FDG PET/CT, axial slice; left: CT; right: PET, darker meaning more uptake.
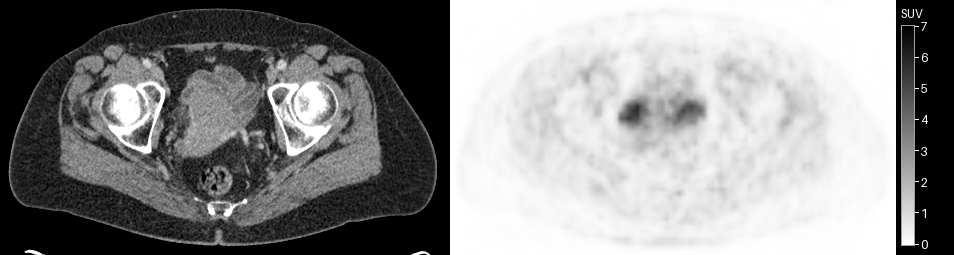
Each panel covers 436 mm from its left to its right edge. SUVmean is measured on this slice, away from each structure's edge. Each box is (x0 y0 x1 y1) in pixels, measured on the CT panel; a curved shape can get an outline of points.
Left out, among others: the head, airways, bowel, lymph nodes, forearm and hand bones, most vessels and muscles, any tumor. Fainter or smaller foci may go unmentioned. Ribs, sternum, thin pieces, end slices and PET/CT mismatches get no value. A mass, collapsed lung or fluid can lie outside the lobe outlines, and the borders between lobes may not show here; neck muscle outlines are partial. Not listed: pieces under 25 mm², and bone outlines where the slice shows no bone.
Pelvic level.
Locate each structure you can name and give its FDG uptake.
Anatomy and uptake:
Left external iliac or femoral artery: (277 60 286 70)
Right external iliac or femoral artery: (142 58 150 66)
Left external iliac or femoral vein: (267 67 278 82)
Right external iliac or femoral vein: (150 66 163 80)
Left gluteus maximus: outline 371,131 378,144 378,165 372,173 322,191 281,216 249,222 241,219 241,212 262,195 280,188 305,167 341,151; SUVmean about 0.7
Right gluteus maximus: outline 68,135 136,167 183,194 195,206 195,216 190,219 174,216 148,207 109,185 74,176 62,162 62,146; SUVmean about 0.7
Left gluteus medius: (342 94 372 142); SUVmean about 1.0
Right gluteus medius: (67 89 84 133); SUVmean about 0.9
Left gluteus minimus: (331 95 352 136)
Right gluteus minimus: outline 87,86 89,86 87,100 90,108 106,126 112,135 110,137 97,131 82,111 80,100
Left iliopsoas: (284 55 317 82); SUVmean about 1.1
Right iliopsoas: (116 55 147 79); SUVmean about 1.2
Left hip bone around the acetabulum: (267 83 329 154); SUVmean about 0.8
Right hip bone around the acetabulum: (111 81 164 153); SUVmean about 0.8
Sacrum: outline 194,196 204,201 205,203 208,203 210,201 229,201 231,203 233,202 237,203 244,198 249,198 249,200 242,205 237,205 232,209 232,211 227,216 225,216 224,210 214,210 213,214 211,214 208,211 207,206 204,202 198,200 197,201 192,200
Left femur: (294 81 336 125); SUVmean about 0.5
Right femur: (105 83 141 125); SUVmean about 0.6
There is also increased uptake at (170 103 195 122) and (227 103 250 119) (highest among them: peak SUV 5.7 in this picture).